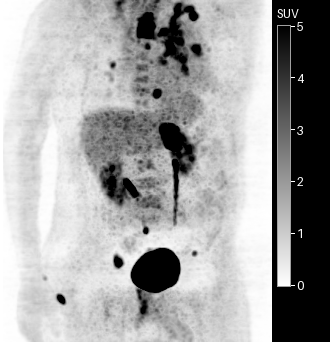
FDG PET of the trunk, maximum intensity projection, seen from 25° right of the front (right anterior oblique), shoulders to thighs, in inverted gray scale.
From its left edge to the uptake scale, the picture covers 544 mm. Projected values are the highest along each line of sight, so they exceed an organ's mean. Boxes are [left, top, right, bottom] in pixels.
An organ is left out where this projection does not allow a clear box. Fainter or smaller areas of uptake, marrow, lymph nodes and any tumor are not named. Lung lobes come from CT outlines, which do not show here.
Organs that stand out:
- Liver: [80, 103, 194, 174]; projected value about SUV 2.6
- Left kidney: [158, 124, 201, 180]; peak above SUV 5, the top of the scale
- Right kidney: [94, 155, 144, 210]; peak above SUV 5, the top of the scale
- Urinary bladder: [130, 248, 181, 296]; peak above SUV 5, the top of the scale
A focus of increased uptake lies in or next to an elbow, forearm or hand, at [56, 293, 65, 305]; peak above SUV 5, the top of the scale. Increased uptake in the chest covers [134, 1, 199, 78] (peak above SUV 5, the top of the scale). A focus of increased uptake lies in the chest, left of the midline, at [150, 88, 162, 99]; peak above SUV 5, the top of the scale. A focus of increased uptake lies over the sacrum, at [112, 256, 124, 269]; peak above SUV 5, the top of the scale. There is a focus of increased uptake over the right deep back muscles (peak above SUV 5, the top of the scale), at [112, 0, 128, 21]. A focus of increased uptake lies in the right lung field, in or next to the right lower lobe, at [109, 61, 117, 69]; peak above SUV 5, the top of the scale.
Further increased uptake at [138, 299, 148, 315] and [136, 289, 142, 300] (brightest of these: peak above SUV 5, the top of the scale) lies outside the named organs, though on this projection it may overlap them. There is also increased uptake at [158, 122, 182, 152], [130, 251, 148, 279], [172, 174, 179, 207] and [142, 226, 149, 234] on this projection (brightest of these: peak above SUV 5, the top of the scale).